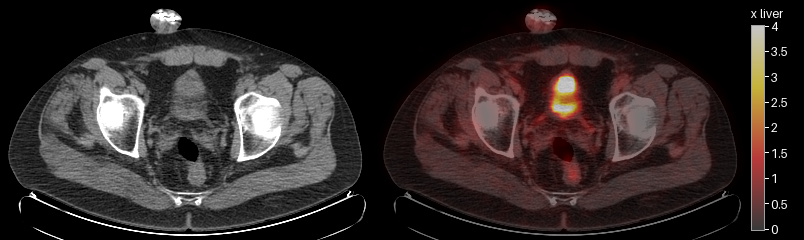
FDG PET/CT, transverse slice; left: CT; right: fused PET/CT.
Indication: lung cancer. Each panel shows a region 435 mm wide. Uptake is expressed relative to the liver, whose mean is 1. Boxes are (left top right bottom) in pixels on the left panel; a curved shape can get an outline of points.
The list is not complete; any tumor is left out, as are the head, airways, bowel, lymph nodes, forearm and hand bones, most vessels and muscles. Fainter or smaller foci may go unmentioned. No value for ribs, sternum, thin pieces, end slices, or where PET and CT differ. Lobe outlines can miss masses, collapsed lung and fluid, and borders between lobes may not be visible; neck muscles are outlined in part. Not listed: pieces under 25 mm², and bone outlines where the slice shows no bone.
Pelvic level.
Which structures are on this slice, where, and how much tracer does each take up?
| Structure | Location | Uptake |
|---|---|---|
| urinary bladder | (175 71 203 97) and (174 107 179 113) | peak over 4 x liver, where the scale ends |
| left external iliac or femoral artery | (244 78 253 86) | - |
| right external iliac or femoral artery | (130 78 137 85) | - |
| left external iliac or femoral vein | (235 83 245 94) | - |
| right external iliac or femoral vein | (136 82 145 93) | - |
| left gluteus maximus | outline 322,146 327,146 330,150 332,167 326,175 316,180 267,191 228,207 213,208 207,202 210,197 239,178 293,164 | mean uptake 0.2 times the liver's |
| right gluteus maximus | outline 49,140 98,162 117,166 134,174 162,194 166,199 165,205 158,209 150,208 110,191 59,175 49,167 43,155 43,146 | mean uptake 0.3 times the liver's |
| left gluteus medius | (297 99 329 155) | mean uptake 0.3 times the liver's |
| right gluteus medius | (46 89 81 141) | mean uptake 0.4 times the liver's |
| left gluteus minimus | (284 95 308 142) | mean uptake 0.3 times the liver's |
| right gluteus minimus | (79 88 103 142) | mean uptake 0.5 times the liver's |
| left iliopsoas | (253 72 288 94) | mean uptake 0.3 times the liver's |
| right iliopsoas | (96 65 133 93) | mean uptake 0.4 times the liver's |
| left ilium and acetabulum | (235 93 281 161) | mean uptake 0.2 times the liver's |
| right ilium and acetabulum | (97 87 143 157) | mean uptake 0.3 times the liver's |
| coccyx or lowest sacrum | (161 189 206 204) | - |
| left femur | (254 108 279 129) | - |
Increased uptake in or close to the urinary bladder lies at (176 76 202 116); peak over 4 x liver, where the scale ends.